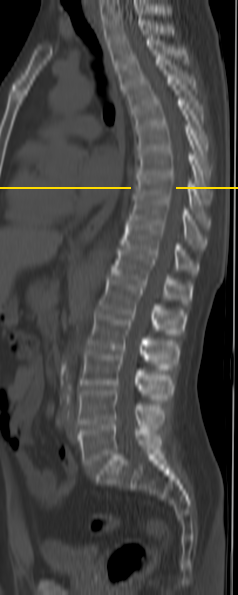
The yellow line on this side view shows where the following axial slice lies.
The slice is at T9.
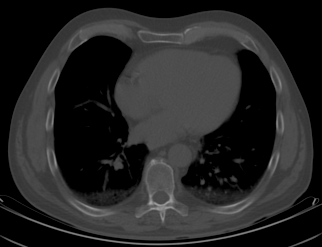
Transverse CT slice, bone window.
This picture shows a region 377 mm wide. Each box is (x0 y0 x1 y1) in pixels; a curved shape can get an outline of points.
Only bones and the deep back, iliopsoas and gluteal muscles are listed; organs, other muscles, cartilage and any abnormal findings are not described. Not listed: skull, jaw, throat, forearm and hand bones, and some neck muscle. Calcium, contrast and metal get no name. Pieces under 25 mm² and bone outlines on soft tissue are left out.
Part of T8 at (159 211 165 220). T9 vertebra at (135 161 187 217). The left 5th rib is at (243 39 257 52). Left 6th rib: (270 69 281 92). Left 7th rib: (276 112 283 134). Left 8th rib at (268 153 278 175). The left 9th rib is at (210 199 252 214). Right 5th rib: (68 33 83 49). Right 6th rib at (48 70 58 92). Right 7th rib at (46 111 53 130). Right 8th rib at (47 149 57 175). Right 9th rib at (72 201 115 216). The sternum is at (138 30 184 43). Left deep back muscles at (167 212 205 225). Right deep back muscles: (117 212 158 227).